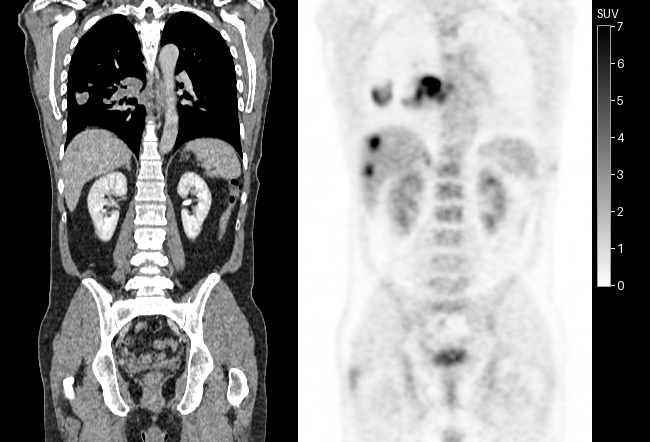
[18F]FDG PET/CT, coronal view; left: CT; right: PET, darker meaning more uptake.
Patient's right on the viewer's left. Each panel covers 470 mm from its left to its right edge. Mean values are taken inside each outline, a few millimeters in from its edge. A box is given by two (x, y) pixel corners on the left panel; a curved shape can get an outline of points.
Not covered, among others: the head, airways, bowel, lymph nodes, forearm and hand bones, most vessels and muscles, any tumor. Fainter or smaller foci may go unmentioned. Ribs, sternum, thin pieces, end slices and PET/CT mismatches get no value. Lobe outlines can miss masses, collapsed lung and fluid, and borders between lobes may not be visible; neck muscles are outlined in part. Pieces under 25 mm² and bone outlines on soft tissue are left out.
The plane lies in the back part of the trunk.
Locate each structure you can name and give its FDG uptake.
Anatomy and uptake:
- Right adrenal gland: (124, 163)-(129, 171)
- Left kidney: (177, 172)-(210, 239); SUVmean about 2.5
- Right kidney: (87, 172)-(126, 241); SUVmean about 2.3
- Liver: (62, 129)-(130, 211); SUVmean about 2.0
- Left lower lobe: (174, 73)-(241, 156); SUVmean about 0.5
- Right lower lobe: outline (107, 75) (113, 75) (109, 85) (105, 86) (107, 90) (112, 88) (112, 91) (109, 95) (100, 96) (97, 99) (104, 107) (102, 109) (112, 110) (113, 112) (115, 110) (117, 112) (125, 112) (126, 110) (128, 113) (124, 120) (125, 122) (131, 119) (133, 110) (140, 112) (141, 130) (137, 156) (131, 151) (125, 140) (120, 138) (119, 133) (105, 124) (87, 123) (85, 126) (81, 126) (77, 130) (71, 130) (67, 134) (68, 88) (71, 88) (72, 102) (76, 107) (79, 109) (88, 109) (89, 107) (90, 109) (97, 109) (97, 106) (93, 104) (91, 106) (94, 99) (97, 98) (94, 91) (94, 81) and (132, 67)-(142, 72); SUVmean about 0.5
- Left upper lobe: (161, 11)-(235, 85); SUVmean about 0.4
- Right upper lobe: (67, 15)-(141, 87); SUVmean about 0.4
- Spleen: (184, 139)-(239, 179); SUVmean about 1.7
- Aorta: (158, 45)-(177, 153); SUVmean about 1.5
- Pulmonary artery: (179, 73)-(192, 89)
- Left deep back muscles: (156, 0)-(167, 3)
- Right deep back muscles: (128, 0)-(141, 5)
- Left gluteus maximus: (244, 343)-(253, 372) and (234, 425)-(239, 434)
- Right gluteus maximus: (53, 335)-(66, 379) and (65, 420)-(77, 441); SUVmean about 0.8
- Left gluteus medius: (205, 281)-(249, 366); SUVmean about 0.6
- Right gluteus medius: (62, 285)-(96, 362); SUVmean about 0.7
- Left gluteus minimus: (208, 343)-(217, 353)
- Left psoas: (166, 202)-(183, 265); SUVmean about 0.7
- Left iliacus: (189, 287)-(196, 293)
- Right psoas: (114, 202)-(132, 276); SUVmean about 0.7
- Left ilium, acetabulum and ischium: outline (210, 273) (217, 273) (218, 280) (210, 288) (204, 300) (200, 323) (201, 340) (204, 347) (207, 348) (207, 353) (211, 360) (211, 368) (203, 380) (201, 398) (198, 404) (192, 411) (180, 413) (177, 405) (186, 390) (189, 352) (191, 351) (191, 339) (183, 329) (188, 300) (190, 298) (188, 301) (193, 301) (199, 288); SUVmean about 1.3
- Right ilium, acetabulum and ischium: outline (87, 277) (94, 279) (111, 296) (111, 301) (108, 304) (113, 311) (113, 321) (117, 330) (108, 345) (111, 348) (111, 357) (115, 367) (117, 390) (121, 400) (127, 406) (125, 415) (117, 415) (105, 404) (102, 388) (93, 370) (93, 363) (102, 341) (97, 302) (91, 290) (83, 282) (83, 279); SUVmean about 1.3
- Sacrum: (112, 296)-(187, 329); SUVmean about 1.9
- Left clavicle: (215, 0)-(230, 5)
- Right clavicle: (57, 0)-(84, 8); SUVmean about 0.6
- Left femur: (227, 367)-(247, 407); SUVmean about 0.5
- Right femur: (63, 376)-(73, 400)
- Left scapula: outline (222, 7) (227, 13) (234, 13) (235, 11) (243, 22) (245, 42) (253, 58) (254, 89) (250, 111) (245, 109) (248, 100) (249, 79) (243, 39) (232, 23) (228, 23) (221, 18) and (247, 0)-(262, 8); SUVmean about 1.0
- Right scapula: outline (71, 7) (74, 9) (74, 20) (59, 32) (55, 41) (52, 83) (55, 104) (60, 112) (60, 117) (55, 117) (49, 95) (54, 17) (56, 15) (66, 15) and (33, 0)-(55, 10); SUVmean about 1.0
- Vertebrae (parts of 15 levels): (140, 0)-(157, 8) and (153, 4)-(169, 16) and (126, 6)-(143, 18) and (141, 24)-(159, 38) and (142, 39)-(157, 51) and (144, 52)-(155, 66) and (147, 67)-(152, 72) and (147, 120)-(152, 123) and (144, 125)-(157, 139) and (141, 142)-(160, 158) and (138, 161)-(162, 179) and (135, 184)-(164, 199) and (134, 204)-(165, 224) and (134, 228)-(164, 248) and (130, 253)-(146, 263) and (149, 253)-(167, 265) and (142, 268)-(155, 271) and (124, 277)-(173, 293); SUVmean about 2.3
- Right ribs: (112, 6)-(128, 14) and (84, 17)-(98, 29) and (135, 22)-(138, 31) and (70, 37)-(77, 48) and (64, 54)-(69, 65) and (61, 71)-(66, 80) and (61, 84)-(66, 95) and (62, 99)-(66, 109) and (62, 122)-(66, 132) and (60, 144)-(63, 158) and (59, 180)-(61, 192) and (62, 212)-(66, 220)
- Left ribs: outline (174, 4) (194, 9) (195, 11) (202, 11) (209, 17) (210, 21) (205, 20) (193, 10) (169, 10) (169, 7) and (160, 21)-(163, 29) and (221, 30)-(228, 40) and (230, 47)-(236, 57) and (235, 66)-(239, 74) and (237, 81)-(241, 91) and (238, 97)-(242, 109) and (240, 124)-(242, 138) and (242, 154)-(246, 168) and (241, 191)-(245, 201) and (236, 219)-(239, 227)
Increased uptake in or close to the left kidney lies at (190, 180)-(195, 183); peak SUV 4.5 in this picture.
An area of increased uptake lies in the chest, right of the midline, covering (114, 75)-(155, 106); peak over SUV 7, where the scale ends. There is a focus of increased uptake in the right lung field, in or next to the right lower lobe (peak SUV 5.5 in this picture), at (73, 90)-(92, 104).
There is also increased uptake at (139, 352)-(164, 364), (70, 137)-(82, 151) and (66, 165)-(74, 175) (highest among them: peak over SUV 7, where the scale ends).